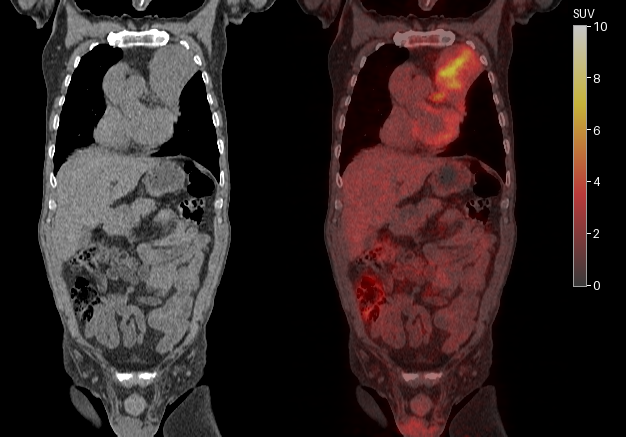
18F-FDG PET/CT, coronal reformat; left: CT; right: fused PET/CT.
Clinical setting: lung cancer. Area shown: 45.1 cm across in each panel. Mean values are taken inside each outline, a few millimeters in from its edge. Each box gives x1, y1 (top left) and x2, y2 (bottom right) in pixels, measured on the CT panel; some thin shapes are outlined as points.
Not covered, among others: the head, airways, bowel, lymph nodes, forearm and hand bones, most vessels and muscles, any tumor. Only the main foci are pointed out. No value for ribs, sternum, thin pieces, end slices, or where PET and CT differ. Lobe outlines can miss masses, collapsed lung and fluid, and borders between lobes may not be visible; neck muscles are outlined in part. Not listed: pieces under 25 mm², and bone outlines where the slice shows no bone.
The plane lies in the front part of the trunk.
The gallbladder is at x1=76 y1=229 x2=90 y2=248, mean SUV 1.4. The liver is at x1=51 y1=148 x2=157 y2=260, mean SUV 2.0. The lower lobe of the left lung is at x1=154 y1=107 x2=218 y2=179, mean SUV 0.3. Lower lobe of the right lung: x1=53 y1=152 x2=67 y2=173. Middle lobe of the right lung x1=55 y1=103 x2=105 y2=153: mean SUV 0.6. Upper lobe of the left lung, x1=180 y1=73 x2=209 y2=112, mean SUV 0.5. Upper lobe of the right lung, x1=62 y1=45 x2=120 y2=112, mean SUV 0.5. Pancreas, x1=121 y1=197 x2=155 y2=226, mean SUV 1.3. Stomach with its contents, x1=144 y1=159 x2=185 y2=196 and x1=107 y1=218 x2=130 y2=233, mean SUV 1.1. The heart muscle is at outline 151,105 169,109 174,114 176,121 171,138 167,142 157,147 143,147 135,142 131,134 131,124 136,134 145,141 156,141 163,137 168,130 168,118 164,113 145,110 145,107 150,107, mean SUV 2.7. The right atrium is at x1=95 y1=105 x2=130 y2=147, mean SUV 1.8. Left ventricle x1=132 y1=109 x2=167 y2=140: mean SUV 2.4. The aorta is at x1=102 y1=64 x2=136 y2=115, mean SUV 1.8. Pulmonary artery x1=128 y1=75 x2=143 y2=95: mean SUV 1.9. Left pubic bone near the pubic tubercle at x1=139 y1=373 x2=155 y2=378. Right pubic bone near the pubic tubercle at x1=116 y1=373 x2=129 y2=380. Sternum: x1=120 y1=30 x2=155 y2=46. Right ribs at x1=90 y1=43 x2=97 y2=50 and x1=74 y1=58 x2=80 y2=67 and x1=65 y1=75 x2=70 y2=85 and x1=59 y1=98 x2=64 y2=104 and x1=53 y1=116 x2=58 y2=128 and x1=48 y1=144 x2=54 y2=157 and x1=50 y1=173 x2=55 y2=187 and x1=48 y1=201 x2=54 y2=207. Left ribs: x1=161 y1=32 x2=167 y2=44 and x1=180 y1=41 x2=188 y2=48 and x1=194 y1=56 x2=200 y2=65 and x1=201 y1=73 x2=207 y2=83 and x1=206 y1=96 x2=211 y2=104 and x1=212 y1=113 x2=218 y2=127 and x1=217 y1=139 x2=222 y2=153 and x1=219 y1=171 x2=223 y2=185.
An area of increased uptake lies in the chest, left of the midline, covering x1=144 y1=45 x2=192 y2=98; SUV up to 7.2 here. Focal uptake in the chest, left of the midline, next to the upper lobe of the left lung, at x1=172 y1=99 x2=178 y2=108: SUV up to 3.4 here.